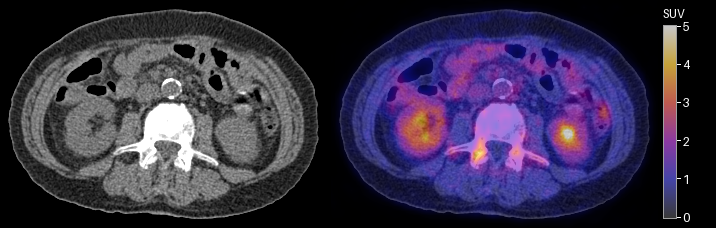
[18F]FDG PET/CT, axial slice; left: CT; right: fused PET/CT.
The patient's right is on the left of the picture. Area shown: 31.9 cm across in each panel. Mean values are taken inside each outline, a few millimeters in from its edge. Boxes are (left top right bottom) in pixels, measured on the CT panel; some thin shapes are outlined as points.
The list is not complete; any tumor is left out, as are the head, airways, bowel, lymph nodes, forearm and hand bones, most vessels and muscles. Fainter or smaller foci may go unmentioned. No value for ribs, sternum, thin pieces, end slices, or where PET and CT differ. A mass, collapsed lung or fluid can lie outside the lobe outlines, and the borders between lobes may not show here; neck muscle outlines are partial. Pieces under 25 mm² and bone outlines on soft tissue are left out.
Abdomen.
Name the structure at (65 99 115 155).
Right kidney, mean SUV 2.7.
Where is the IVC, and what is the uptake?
At (136 83 158 102); mean SUV 1.7.
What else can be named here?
Vertebra: outline 159,104 185,107 194,126 191,148 209,156 217,165 195,155 189,161 188,169 181,157 178,159 183,166 175,165 181,144 168,138 158,138 152,144 155,152 148,159 155,156 154,162 147,159 141,165 139,152 135,149 115,154 121,147 142,140 147,116; mean SUV 1.7
Left psoas muscle: (195 113 212 151); mean SUV 1.2
Left kidney: (216 116 257 160); mean SUV 3.0
Right paraspinal muscles: (106 158 158 200); mean SUV 1.0
Left paraspinal muscles: (170 164 225 203); mean SUV 1.0
Aorta: (161 78 181 97); mean SUV 1.5
Right psoas muscle: (118 112 140 142); mean SUV 1.0
On PET there is increased uptake at (231 127 242 141), in or next to the left kidney (peak above the display maximum of SUV 5).